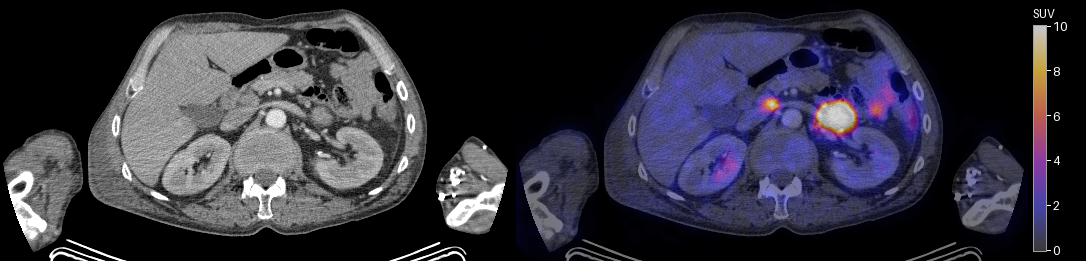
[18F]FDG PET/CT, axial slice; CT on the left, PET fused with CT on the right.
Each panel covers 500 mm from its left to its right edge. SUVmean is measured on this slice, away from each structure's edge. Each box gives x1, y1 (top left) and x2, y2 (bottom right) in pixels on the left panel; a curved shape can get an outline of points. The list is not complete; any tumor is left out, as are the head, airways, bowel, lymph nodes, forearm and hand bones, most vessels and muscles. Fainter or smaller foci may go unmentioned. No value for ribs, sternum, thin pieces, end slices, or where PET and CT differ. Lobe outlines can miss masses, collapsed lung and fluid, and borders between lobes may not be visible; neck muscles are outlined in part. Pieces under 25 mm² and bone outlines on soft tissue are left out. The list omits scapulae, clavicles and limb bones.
Abdominal level.
| Structure | Location | Uptake |
|---|---|---|
| gallbladder | x1=183 y1=105 x2=211 y2=122 | mean SUV 1.3 |
| left kidney | x1=315 y1=126 x2=382 y2=188 | mean SUV 1.6 |
| right kidney | x1=163 y1=134 x2=230 y2=194 | mean SUV 1.8 |
| liver | x1=121 y1=32 x2=288 y2=185 | mean SUV 1.3 |
| pancreas | x1=249 y1=71 x2=311 y2=90 | mean SUV 0.8 |
| stomach with its contents | x1=251 y1=46 x2=307 y2=76 | mean SUV 0.8 |
| aorta | x1=266 y1=109 x2=285 y2=127 | mean SUV 1.3 |
| IVC | x1=221 y1=106 x2=253 y2=128 | mean SUV 1.6 |
| portal or splenic vein | x1=266 y1=82 x2=293 y2=91 | - |
| left paraspinal muscles | x1=274 y1=191 x2=344 y2=224 | mean SUV 0.7 |
| right paraspinal muscles | x1=188 y1=192 x2=256 y2=224 | mean SUV 0.6 |
| left psoas muscle | x1=297 y1=159 x2=300 y2=171 | - |
| vertebrae (parts of two levels) | x1=241 y1=177 x2=253 y2=198 and x1=277 y1=177 x2=285 y2=194 and x1=251 y1=185 x2=280 y2=218 | mean SUV 1.2 |
| right ribs | x1=127 y1=80 x2=136 y2=90 and x1=112 y1=115 x2=119 y2=134 and x1=123 y1=163 x2=130 y2=179 and x1=151 y1=191 x2=166 y2=199 | - |
| left ribs | x1=397 y1=82 x2=407 y2=99 and x1=408 y1=114 x2=414 y2=131 and x1=398 y1=157 x2=407 y2=171 and x1=369 y1=188 x2=380 y2=193 | - |
Further areas of uptake in the abdomen or pelvis: x1=296 y1=98 x2=341 y2=135, x1=244 y1=97 x2=263 y2=111, x1=354 y1=102 x2=367 y2=116 and x1=371 y1=91 x2=375 y2=99; highest among them: peak above the display maximum of SUV 10.